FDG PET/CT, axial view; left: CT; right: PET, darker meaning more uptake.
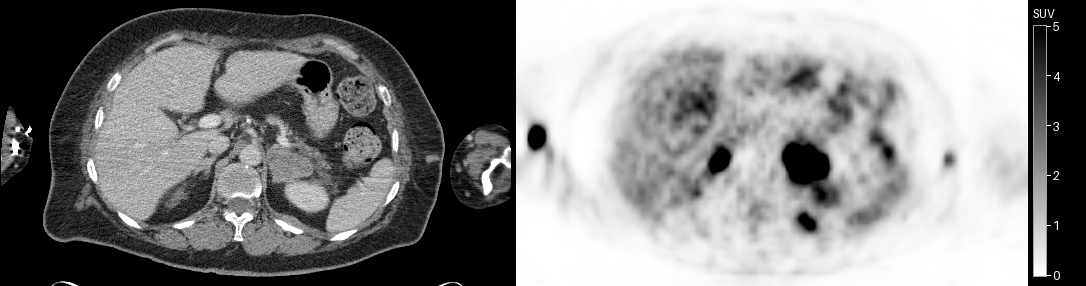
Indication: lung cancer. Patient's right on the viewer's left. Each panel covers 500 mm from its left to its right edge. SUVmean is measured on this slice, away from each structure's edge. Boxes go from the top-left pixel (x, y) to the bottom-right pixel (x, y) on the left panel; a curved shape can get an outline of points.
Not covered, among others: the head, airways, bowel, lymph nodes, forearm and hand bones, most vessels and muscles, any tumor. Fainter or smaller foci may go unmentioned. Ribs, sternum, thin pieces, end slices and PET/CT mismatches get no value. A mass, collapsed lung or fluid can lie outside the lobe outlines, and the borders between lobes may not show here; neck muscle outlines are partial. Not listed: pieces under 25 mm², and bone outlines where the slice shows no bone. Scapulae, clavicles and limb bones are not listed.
The slice passes through the abdomen.
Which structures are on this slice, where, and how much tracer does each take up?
On this slice:
Right adrenal: (194, 155) to (216, 176); no mean, as the focus overlaps it
Left kidney: (286, 182) to (328, 211)
Liver: (95, 46) to (219, 219) and (214, 51) to (308, 107); mean SUV 2.0 outside the foci
Pancreas: (292, 142) to (330, 179) and (266, 114) to (290, 134)
Spleen: (326, 158) to (393, 233); mean SUV 2.2
Stomach with its contents: (289, 58) to (337, 137); mean SUV 2.2; in or next to it: SUV up to 4.6 here
Aorta: (238, 145) to (260, 165); mean SUV 1.0
IVC: (208, 135) to (228, 154)
Portal or splenic vein: (198, 114) to (219, 128) and (277, 135) to (290, 147)
Left paraspinal muscles: (244, 220) to (311, 254); mean SUV 0.7
Right paraspinal muscles: (161, 220) to (231, 247); mean SUV 0.7
Vertebra: (232, 186) to (260, 197) and (226, 214) to (251, 239)
Right ribs: (107, 74) to (119, 90) and (95, 109) to (102, 128) and (87, 162) to (96, 182) and (120, 214) to (140, 228) and (175, 222) to (193, 228)
Left ribs: (380, 86) to (390, 105) and (394, 131) to (397, 151) and (386, 183) to (397, 204) and (275, 220) to (300, 233) and (331, 231) to (354, 239)
A focus of increased uptake lies at the level of the abdomen, 21 cm right of the midline, at (12, 125) to (29, 149); peak above the display maximum of SUV 5. There is a focus of increased uptake over the right adrenal (peak above the display maximum of SUV 5), at (192, 146) to (214, 174). A focus of increased uptake lies in the liver, at (177, 97) to (190, 112); peak above the display maximum of SUV 5. A focus of increased uptake lies in the liver, at (192, 93) to (196, 98); SUV up to 4.4 here.
Further areas of uptake in the abdomen or pelvis: (266, 142) to (313, 201), (282, 212) to (299, 230), (367, 145) to (376, 159) and (357, 136) to (365, 141); brightest of these: peak above the display maximum of SUV 5.